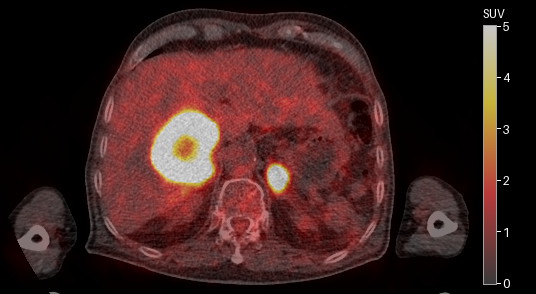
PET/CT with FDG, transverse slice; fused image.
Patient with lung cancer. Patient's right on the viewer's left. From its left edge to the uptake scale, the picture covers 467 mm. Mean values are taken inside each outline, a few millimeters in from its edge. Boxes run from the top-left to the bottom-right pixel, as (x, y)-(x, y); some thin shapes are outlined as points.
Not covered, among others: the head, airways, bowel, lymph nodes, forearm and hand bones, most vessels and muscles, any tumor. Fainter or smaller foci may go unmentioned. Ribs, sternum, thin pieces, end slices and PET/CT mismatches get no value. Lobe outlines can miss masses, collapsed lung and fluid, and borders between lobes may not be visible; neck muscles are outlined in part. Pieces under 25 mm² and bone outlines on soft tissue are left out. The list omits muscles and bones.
The slice passes through the abdomen.
[{"structure": "left adrenal gland", "location": "(272, 185)-(285, 198) and (269, 173)-(273, 181)"}, {"structure": "right adrenal gland", "location": "(205, 168)-(214, 184)"}, {"structure": "left kidney", "location": "(294, 214)-(313, 229)"}, {"structure": "right kidney", "location": "(177, 194)-(201, 219)"}, {"structure": "liver", "location": "(103, 48)-(339, 232)", "uptake": "SUVmean about 1.1"}, {"structure": "pancreas", "location": "(331, 200)-(348, 215)"}, {"structure": "spleen", "location": "(351, 216)-(364, 233)"}, {"structure": "stomach", "location": "(277, 127)-(348, 193)", "uptake": "SUVmean about 0.7; in or next to it: peak over SUV 5, where the scale ends"}, {"structure": "aorta", "location": "(223, 145)-(254, 175)", "uptake": "SUVmean about 1.0"}]
There is also increased uptake at (151, 112)-(217, 183) and (268, 165)-(287, 190) (brightest of these: peak over SUV 5, where the scale ends).